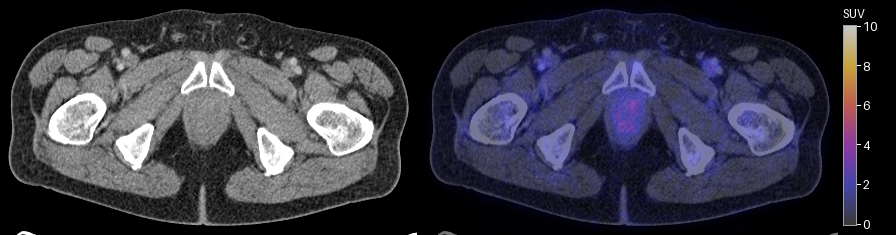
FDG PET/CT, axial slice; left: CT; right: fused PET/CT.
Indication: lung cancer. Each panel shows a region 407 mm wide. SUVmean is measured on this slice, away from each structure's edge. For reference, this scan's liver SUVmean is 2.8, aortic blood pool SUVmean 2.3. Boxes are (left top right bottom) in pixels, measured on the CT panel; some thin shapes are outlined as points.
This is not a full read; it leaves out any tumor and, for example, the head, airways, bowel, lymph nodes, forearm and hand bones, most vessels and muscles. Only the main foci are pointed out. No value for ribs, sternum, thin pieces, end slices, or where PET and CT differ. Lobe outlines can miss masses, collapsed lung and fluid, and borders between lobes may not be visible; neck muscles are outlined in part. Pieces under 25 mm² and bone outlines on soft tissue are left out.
The slice passes through the pelvis.
Structures:
- Left gluteus maximus: (228 154 372 201); mean SUV 0.6
- Right gluteus maximus: (41 144 178 195); mean SUV 0.6
- Left iliopsoas muscle: (305 73 334 98); mean SUV 0.8
- Right iliopsoas muscle: (85 67 110 92); mean SUV 0.8
- Left ischium: (258 128 292 175); mean SUV 1.2
- Left pubis: (210 62 234 96); mean SUV 1.5
- Right ischium: (116 124 152 169); mean SUV 1.2
- Right pubis: (181 62 206 95); mean SUV 1.5
- Left femur: (306 102 373 155); mean SUV 1.0
- Right femur: (48 93 106 145); mean SUV 1.1